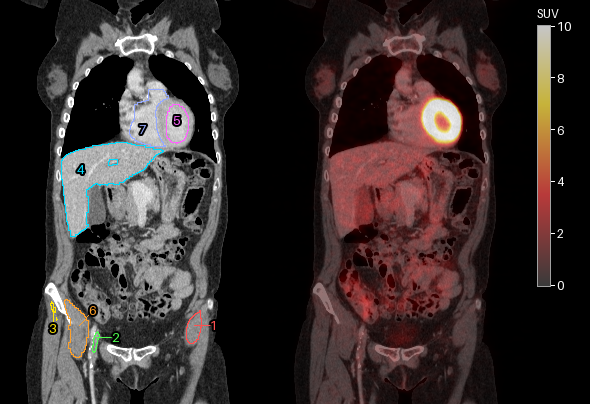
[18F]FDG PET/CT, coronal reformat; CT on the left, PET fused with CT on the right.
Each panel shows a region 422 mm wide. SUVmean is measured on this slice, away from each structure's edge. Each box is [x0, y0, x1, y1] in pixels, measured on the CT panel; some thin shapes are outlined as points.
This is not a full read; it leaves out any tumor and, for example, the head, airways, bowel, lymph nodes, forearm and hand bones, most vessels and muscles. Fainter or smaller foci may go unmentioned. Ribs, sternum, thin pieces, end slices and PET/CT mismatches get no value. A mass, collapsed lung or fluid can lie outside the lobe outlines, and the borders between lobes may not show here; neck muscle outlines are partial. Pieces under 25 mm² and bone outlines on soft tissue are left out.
The plane lies in the front part of the trunk.
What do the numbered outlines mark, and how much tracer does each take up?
1: left iliopsoas muscle
2: right external iliac or femoral vein
3: right gluteus minimus
4: liver, mean SUV 2.0
5: left ventricle, mean SUV 9.2, well above the liver
6: right iliopsoas muscle, mean SUV 0.8
7: right ventricle, mean SUV 2.0, similar to the liver
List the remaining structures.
Gallbladder: [87, 185, 104, 225]; mean SUV 2.5, above the liver
Lower lobe of the left lung: [202, 151, 215, 159]
Lower lobe of the right lung: [61, 124, 113, 155]; mean SUV 0.4, well below the liver
Middle lobe of the right lung: [68, 87, 122, 133]; mean SUV 0.4, well below the liver
Upper lobe of the left lung: outline 157,55 170,57 184,64 201,85 208,100 212,150 190,148 190,142 196,129 196,116 192,107 180,96 174,94 150,69 150,61 148,59; mean SUV 0.4, well below the liver
Upper lobe of the right lung: [78, 56, 132, 90]; mean SUV 0.5, well below the liver
Pancreas: [115, 184, 137, 219] and [137, 177, 159, 210]; mean SUV 2.0, similar to the liver
Stomach with its contents: [152, 156, 184, 221] and [117, 209, 121, 213]; mean SUV 1.6, below the liver
Heart muscle: [156, 98, 194, 146]; above the display maximum of SUV 10
Right atrium: [117, 89, 133, 131]; mean SUV 1.3, below the liver
Aorta: [126, 67, 142, 93]
Right external iliac or femoral artery: [90, 325, 95, 339]
Right femoral artery: [87, 346, 90, 357]
Portal or splenic vein: [131, 181, 149, 203] and [109, 160, 116, 163]
Pulmonary artery: [146, 80, 163, 88]; mean SUV 1.5, below the liver
Left pubis: [133, 345, 155, 360]; mean SUV 1.1
Left iliac bone: [208, 299, 212, 307]
Right iliac bone: outline 49,282 52,282 55,286 69,322 66,315 59,311 51,295 45,292 45,288; mean SUV 0.8
Right pubis: [106, 344, 130, 361]; mean SUV 1.2
Sternum: [119, 34, 153, 54]
Right ribs: [97, 57, 102, 62] and [85, 68, 89, 75] and [73, 82, 78, 88] and [68, 97, 72, 106] and [64, 113, 69, 120] and [59, 128, 64, 136] and [57, 147, 61, 155] and [56, 170, 59, 180]
Left ribs: [167, 51, 172, 56] and [185, 62, 190, 69] and [197, 76, 203, 84] and [208, 94, 212, 101] and [211, 112, 215, 120] and [211, 130, 217, 138] and [216, 152, 219, 161] and [213, 179, 218, 189]